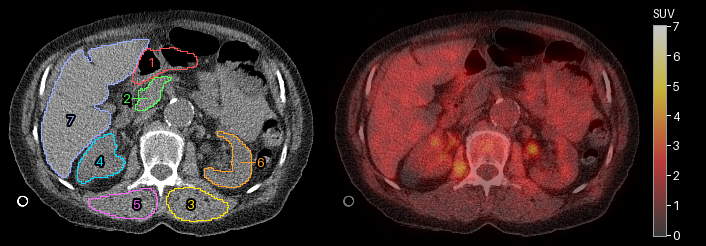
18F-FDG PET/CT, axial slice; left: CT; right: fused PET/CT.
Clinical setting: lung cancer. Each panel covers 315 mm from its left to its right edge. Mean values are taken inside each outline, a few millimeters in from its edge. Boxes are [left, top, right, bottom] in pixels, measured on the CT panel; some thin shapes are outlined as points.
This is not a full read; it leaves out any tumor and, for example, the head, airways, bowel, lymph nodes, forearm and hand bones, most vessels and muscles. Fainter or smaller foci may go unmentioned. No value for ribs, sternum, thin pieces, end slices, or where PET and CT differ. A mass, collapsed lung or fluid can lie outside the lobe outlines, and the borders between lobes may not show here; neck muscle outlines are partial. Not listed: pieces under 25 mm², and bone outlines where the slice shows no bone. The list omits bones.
Abdominal level.
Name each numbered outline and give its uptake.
1: stomach with its contents, mean SUV 0.8
2: pancreas, mean SUV 1.2
3: left paraspinal muscles, mean SUV 1.1
4: right kidney, mean SUV 1.9
5: right paraspinal muscles, mean SUV 1.0
6: left kidney, mean SUV 1.9
7: liver, mean SUV 2.0
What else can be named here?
Aorta: [164, 99, 194, 126]; mean SUV 1.6
IVC: [137, 111, 148, 120]
Left psoas muscle: [183, 145, 196, 175]
Right psoas muscle: [128, 150, 137, 175]